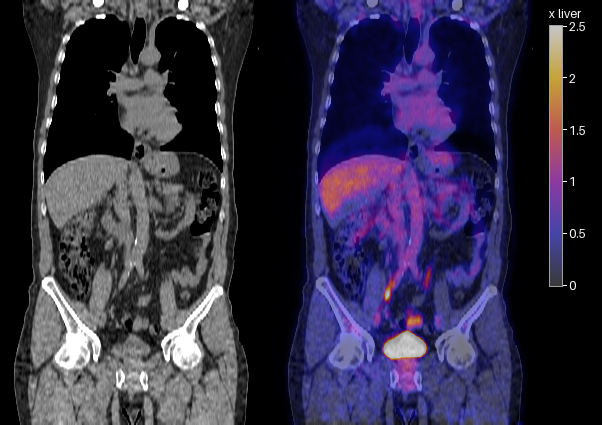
18F-FDG PET/CT, coronal view; CT on the left, PET fused with CT on the right.
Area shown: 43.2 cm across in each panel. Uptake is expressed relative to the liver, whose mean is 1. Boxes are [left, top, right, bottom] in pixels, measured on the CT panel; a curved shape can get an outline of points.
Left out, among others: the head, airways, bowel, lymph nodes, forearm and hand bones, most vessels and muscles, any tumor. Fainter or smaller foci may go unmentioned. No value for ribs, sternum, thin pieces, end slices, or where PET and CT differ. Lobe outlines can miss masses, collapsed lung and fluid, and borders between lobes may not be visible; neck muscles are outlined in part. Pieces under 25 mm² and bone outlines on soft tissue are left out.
The plane lies in the middle of the trunk.
On this slice:
- Urinary bladder: [111, 337, 149, 358]; peak over 2.5 x liver, where the scale ends
- Liver: [45, 156, 115, 230] and [123, 159, 126, 171]; here 1.1 times the whole liver's mean
- Left lower lobe: [160, 112, 221, 168]; mean uptake 0.1 times the liver's
- Right lower lobe: [44, 97, 133, 180]; mean uptake 0.3 times the liver's
- Right middle lobe: [56, 84, 116, 108]; mean uptake 0.3 times the liver's
- Left upper lobe: [155, 19, 216, 115]; mean uptake 0.2 times the liver's
- Right upper lobe: [57, 16, 129, 90]; mean uptake 0.2 times the liver's
- Pancreas: [162, 184, 183, 196]; mean uptake 0.8 times the liver's
- Stomach: [143, 153, 178, 177]; mean uptake 0.7 times the liver's
- Right thyroid lobe: [130, 9, 131, 18]
- Myocardium: outline 168,106 171,109 175,109 181,127 174,140 170,140 169,143 157,143 150,136 150,131 154,131 155,134 168,134 173,127 165,111; mean uptake 0.7 times the liver's
- Left atrium: [125, 94, 163, 130]; mean uptake 0.8 times the liver's
- Right atrium: [120, 116, 131, 130]
- Left ventricle: [153, 112, 172, 133]; mean uptake 0.7 times the liver's
- Aorta: [130, 172, 148, 258] and [140, 50, 159, 65]; mean uptake 0.9 times the liver's
- Left common iliac artery: [135, 259, 143, 277]
- Left iliac artery: [161, 309, 163, 318]
- Right iliac artery: outline 130,259 135,259 134,265 130,269 125,283 123,286 119,287 119,290 119,281 122,272 126,268 127,262 129,262 and [100, 306, 107, 315]
- Left external iliac vein: [161, 319, 166, 330]
- Right iliac vein: [99, 316, 105, 327]
- Inferior vena cava: [113, 159, 131, 261]; mean uptake 1.0 times the liver's
- Portal and splenic vein: [156, 184, 161, 190]
- Pulmonary artery: [115, 72, 160, 90]; mean uptake 0.7 times the liver's
- Left gluteus medius: [213, 316, 227, 340]
- Right gluteus medius: [31, 294, 49, 352]; mean uptake 0.4 times the liver's
- Left gluteus minimus: [201, 300, 220, 346]; mean uptake 0.3 times the liver's
- Right gluteus minimus: [47, 297, 61, 340]; mean uptake 0.4 times the liver's
- Left iliopsoas: outline 165,281 172,287 175,305 179,312 181,309 189,309 203,294 207,294 204,302 198,308 195,308 183,324 180,327 176,327 175,330 168,330 162,311 161,291 162,284 and [190, 366, 201, 383]; mean uptake 0.3 times the liver's
- Right iliopsoas: [63, 269, 109, 330] and [65, 375, 74, 386]; mean uptake 0.5 times the liver's
- Left ilium and acetabulum: outline 216,284 221,287 221,293 210,303 208,311 197,322 194,336 191,337 191,340 182,340 175,349 172,346 169,350 169,358 165,358 162,355 162,341 171,331 177,331 178,328 183,327 187,319 193,315 193,312 205,302 206,297 211,293 212,287 215,287; mean uptake 0.4 times the liver's
- Left pubic bone: [139, 372, 147, 390]
- Right ilium and acetabulum: outline 43,278 52,278 60,296 72,309 78,321 98,337 100,346 96,361 93,358 92,349 86,349 81,343 67,343 67,328 64,319 55,300 42,286; mean uptake 0.5 times the liver's
- Right pubic bone: [116, 369, 123, 386]
- Left clavicle: [179, 0, 186, 8]
- Right clavicle: [93, 0, 102, 5]
- Left femur: [173, 341, 199, 368]; mean uptake 0.1 times the liver's
- Right femur: [55, 341, 89, 368]; mean uptake 0.3 times the liver's
- Right ribs: [97, 12, 104, 18] and [76, 22, 83, 27] and [63, 34, 69, 43] and [59, 53, 63, 61] and [55, 75, 59, 83] and [52, 97, 56, 108] and [46, 119, 51, 127] and [42, 141, 45, 155] and [41, 172, 43, 183]
- Left ribs: [177, 16, 186, 21] and [197, 22, 204, 30] and [209, 37, 213, 46] and [212, 56, 216, 65] and [215, 81, 219, 90] and [215, 103, 219, 115] and [217, 122, 221, 133] and [221, 147, 224, 158] and [221, 178, 224, 186]
Further areas of uptake in the abdomen or pelvis: [110, 287, 115, 299]; peak over 2.5 x liver, where the scale ends.